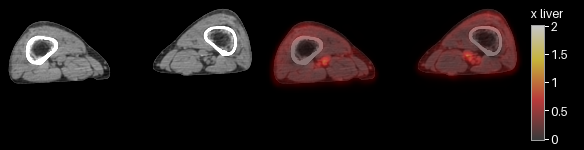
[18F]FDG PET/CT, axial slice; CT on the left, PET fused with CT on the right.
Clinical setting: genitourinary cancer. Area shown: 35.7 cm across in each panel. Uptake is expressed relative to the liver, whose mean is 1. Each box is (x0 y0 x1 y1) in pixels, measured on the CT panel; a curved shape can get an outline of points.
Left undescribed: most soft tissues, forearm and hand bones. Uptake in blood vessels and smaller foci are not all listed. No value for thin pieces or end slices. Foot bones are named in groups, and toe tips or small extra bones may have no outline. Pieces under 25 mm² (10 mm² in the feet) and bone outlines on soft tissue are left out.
Thigh level.
| Structure | Location | Uptake |
|---|---|---|
| left femur | (204 26 236 55) | mean uptake 0.1 times the liver's |
| right femur | (26 35 57 64) | mean uptake 0.1 times the liver's |